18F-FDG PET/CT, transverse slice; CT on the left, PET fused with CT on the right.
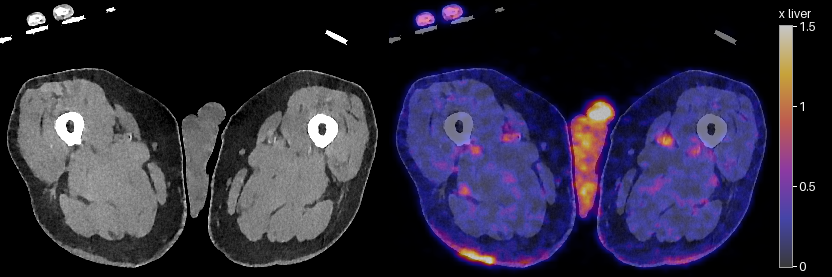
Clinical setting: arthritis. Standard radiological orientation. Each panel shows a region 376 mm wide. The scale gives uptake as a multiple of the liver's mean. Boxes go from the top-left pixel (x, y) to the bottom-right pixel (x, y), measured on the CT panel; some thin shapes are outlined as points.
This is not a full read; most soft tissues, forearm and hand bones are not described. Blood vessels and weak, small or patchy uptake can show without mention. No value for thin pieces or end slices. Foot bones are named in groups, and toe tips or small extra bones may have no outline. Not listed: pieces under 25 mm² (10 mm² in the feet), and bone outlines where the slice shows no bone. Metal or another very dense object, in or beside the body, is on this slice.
Thigh level.
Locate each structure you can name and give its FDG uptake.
On this slice:
- Left femur: (308, 112) to (338, 147); mean uptake 0.1 times the liver's
- Right femur: (54, 109) to (84, 144); mean uptake 0.1 times the liver's
Increased uptake between the thighs covers (182, 99) to (224, 211) (peak over 1.5 x liver, where the scale ends). A focus of increased uptake lies in the right thigh, at (69, 248) to (106, 264); peak over 1.5 x liver, where the scale ends. A blood vessel, other physiologic uptake, inflammation or a lesion can look like this.